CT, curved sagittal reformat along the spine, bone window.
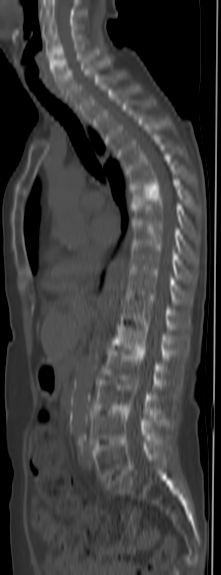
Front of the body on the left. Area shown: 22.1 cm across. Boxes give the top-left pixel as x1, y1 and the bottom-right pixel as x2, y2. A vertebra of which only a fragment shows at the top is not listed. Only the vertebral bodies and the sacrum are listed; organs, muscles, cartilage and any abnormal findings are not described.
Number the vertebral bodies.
Vertebral bodies, top to bottom:
- C2: x1=40 y1=0 x2=54 y2=19 (only partly shown)
- C3: x1=42 y1=20 x2=56 y2=35
- C4: x1=46 y1=40 x2=60 y2=54
- C5: x1=50 y1=53 x2=63 y2=64
- C6: x1=54 y1=65 x2=68 y2=80
- C7: x1=61 y1=78 x2=75 y2=94
- T1: x1=71 y1=90 x2=88 y2=106
- T2: x1=84 y1=104 x2=101 y2=120
- T3: x1=97 y1=118 x2=116 y2=136
- T4: x1=110 y1=130 x2=131 y2=150
- T5: x1=120 y1=145 x2=142 y2=166
- T6: x1=129 y1=164 x2=153 y2=184
- T7: x1=133 y1=183 x2=158 y2=204
- T8: x1=134 y1=205 x2=163 y2=224
- T9: x1=134 y1=228 x2=160 y2=244
- T10: x1=131 y1=249 x2=159 y2=269
- T11: x1=127 y1=274 x2=156 y2=294
- T12: x1=123 y1=299 x2=151 y2=324
- L1: x1=115 y1=325 x2=145 y2=354
- L2: x1=105 y1=353 x2=139 y2=380
- L3: x1=95 y1=385 x2=135 y2=414
- L4: x1=90 y1=415 x2=125 y2=441
- L5: x1=94 y1=445 x2=129 y2=474
- Sacrum and coccyx: x1=106 y1=465 x2=198 y2=564